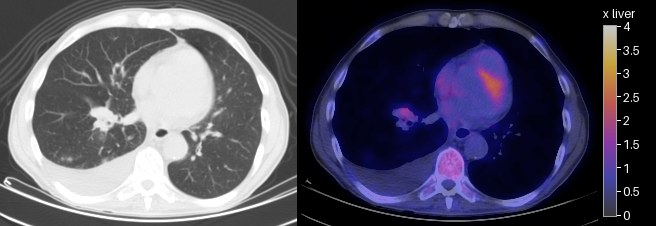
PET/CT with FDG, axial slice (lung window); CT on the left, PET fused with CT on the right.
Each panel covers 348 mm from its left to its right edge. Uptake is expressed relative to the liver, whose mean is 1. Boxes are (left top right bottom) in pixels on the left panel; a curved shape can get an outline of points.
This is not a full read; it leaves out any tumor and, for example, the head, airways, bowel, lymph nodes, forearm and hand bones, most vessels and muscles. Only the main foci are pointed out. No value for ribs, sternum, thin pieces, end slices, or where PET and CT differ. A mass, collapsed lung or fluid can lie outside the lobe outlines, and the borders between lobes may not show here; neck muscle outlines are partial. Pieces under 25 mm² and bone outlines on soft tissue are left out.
Chest.
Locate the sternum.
At (146 16 161 26).
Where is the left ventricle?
At (171 80 195 107).
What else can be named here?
Right lower lobe: (32 89 146 169); mean uptake 0.3 times the liver's
Right ribs: (59 40 68 49) and (33 70 45 88) and (26 102 32 121) and (31 137 41 164) and (124 175 133 185) and outline 56,184 80,197 106,197 95,202 76,202 64,195 57,188
Left lower lobe: (168 107 261 198); mean uptake 0.2 times the liver's
Right ventricle: (171 49 206 78); mean uptake 0.9 times the liver's
Right upper lobe: (168 31 176 39)
Right deep back muscles: (114 195 143 210); mean uptake 0.6 times the liver's
Left deep back muscles: (152 197 181 211)
Right middle lobe: (38 28 176 102); mean uptake 0.2 times the liver's
Left ribs: (235 45 247 59) and (257 76 267 94) and (261 110 268 131) and (253 145 263 173) and outline 163,177 182,194 198,200 215,199 231,192 235,194 221,204 201,205 164,186
Left upper lobe: (174 28 261 112); mean uptake 0.2 times the liver's
Myocardium: (181 76 210 113); mean uptake 2.2 times the liver's
Vertebrae (parts of two levels): (119 148 173 201) and (145 198 150 207); mean uptake 1.5 times the liver's
Left atrium: (139 96 192 124); mean uptake 0.8 times the liver's
Right atrium: (133 61 153 95); mean uptake 1.2 times the liver's
Aorta: (164 135 187 158); mean uptake 0.7 times the liver's